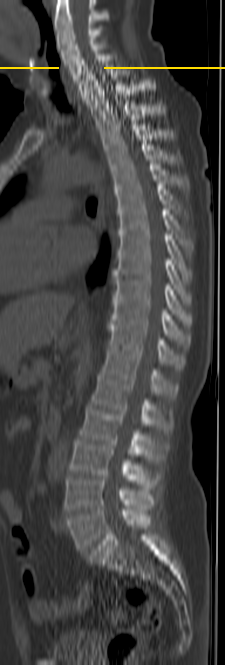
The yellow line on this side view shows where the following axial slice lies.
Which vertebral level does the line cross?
Level: C5.
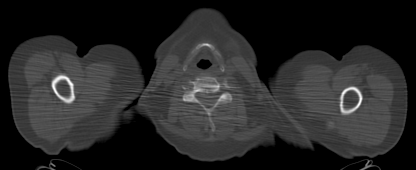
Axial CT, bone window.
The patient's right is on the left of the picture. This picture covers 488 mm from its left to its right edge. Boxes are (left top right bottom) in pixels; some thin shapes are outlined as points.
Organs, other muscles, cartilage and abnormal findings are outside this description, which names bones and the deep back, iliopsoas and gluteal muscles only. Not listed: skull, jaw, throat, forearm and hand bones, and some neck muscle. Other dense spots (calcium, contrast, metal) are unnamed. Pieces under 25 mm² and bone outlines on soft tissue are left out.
C5 vertebra at (182 77 232 102) and (219 95 228 102). The part of C6 is at (210 119 214 130) and (224 93 230 98) and (207 109 212 114). Left humerus: (340 85 362 114). Right humerus at (51 73 74 103). Left deep back muscles (part): (216 113 228 129). Right deep back muscles (part) at (183 114 199 129).